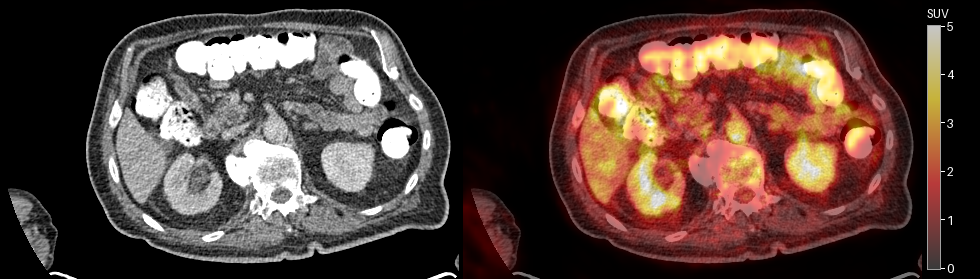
18F-FDG PET/CT, transverse slice; left: CT; right: fused PET/CT.
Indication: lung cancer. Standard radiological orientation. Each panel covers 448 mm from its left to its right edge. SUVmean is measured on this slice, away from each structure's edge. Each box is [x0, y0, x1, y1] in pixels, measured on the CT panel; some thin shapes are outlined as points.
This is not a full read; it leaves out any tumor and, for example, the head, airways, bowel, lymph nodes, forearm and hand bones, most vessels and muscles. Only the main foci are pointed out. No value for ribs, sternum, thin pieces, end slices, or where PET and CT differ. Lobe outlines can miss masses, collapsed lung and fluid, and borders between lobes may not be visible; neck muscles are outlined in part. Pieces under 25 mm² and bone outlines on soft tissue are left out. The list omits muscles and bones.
Abdominal level.
[{"structure": "left adrenal gland", "location": "[302, 123, 317, 128]"}, {"structure": "left kidney", "location": "[321, 142, 374, 192]", "uptake": "SUVmean about 3.8"}, {"structure": "right kidney", "location": "[164, 154, 221, 213]", "uptake": "SUVmean about 3.9"}, {"structure": "liver", "location": "[116, 109, 166, 202]", "uptake": "SUVmean about 2.6"}, {"structure": "pancreas", "location": "[209, 100, 243, 127]", "uptake": "SUVmean about 2.1"}, {"structure": "aorta", "location": "[264, 116, 288, 141]", "uptake": "SUVmean about 3.2"}, {"structure": "inferior vena cava", "location": "[222, 126, 240, 138]"}]
Increased uptake in or close to the left kidney lies at [334, 147, 357, 179]; peak over SUV 5, where the scale ends. Increased uptake in or close to the right kidney lies at [176, 163, 203, 208]; peak over SUV 5, where the scale ends.
There is also increased uptake at [329, 60, 362, 77], [349, 81, 359, 96], [252, 47, 260, 55], [315, 53, 321, 61] and [235, 54, 239, 66] (highest among them: peak over SUV 5, where the scale ends), outside the named organs. Uptake is also increased at [137, 90, 165, 123] (peak over SUV 5, where the scale ends).